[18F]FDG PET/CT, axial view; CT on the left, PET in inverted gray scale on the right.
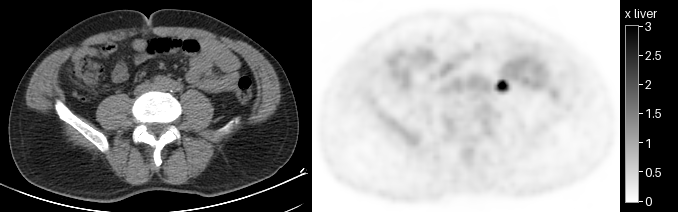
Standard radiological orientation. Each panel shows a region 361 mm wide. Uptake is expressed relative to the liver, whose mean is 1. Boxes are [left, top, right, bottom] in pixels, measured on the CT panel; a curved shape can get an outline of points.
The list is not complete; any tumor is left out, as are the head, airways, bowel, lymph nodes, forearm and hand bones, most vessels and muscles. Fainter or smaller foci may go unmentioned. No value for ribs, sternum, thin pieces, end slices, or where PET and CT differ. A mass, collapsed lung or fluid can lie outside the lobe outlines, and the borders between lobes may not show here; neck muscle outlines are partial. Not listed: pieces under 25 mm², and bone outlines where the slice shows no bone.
Lower abdomen, at the iliac crests.
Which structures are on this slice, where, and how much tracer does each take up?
Left common iliac artery at [168, 81, 182, 91]. Left deep back muscles, [164, 140, 212, 181], mean uptake 0.3 times the liver's. Right deep back muscles [109, 141, 150, 181]: mean uptake 0.3 times the liver's. Right gluteus medius at [63, 127, 92, 150]. Left psoas, [181, 90, 211, 128], mean uptake 0.3 times the liver's. The right psoas is at [97, 95, 131, 128], mean uptake 0.4 times the liver's. Left ilium: [222, 120, 236, 130]. Right ilium, outline 59,103 100,133 106,140 107,147 101,150 62,119 56,110, mean uptake 0.7 times the liver's. Vertebrae (parts of two levels) at [132, 92, 180, 122] and [133, 125, 145, 141] and [171, 127, 179, 137] and outline 168,131 175,138 161,148 159,151 161,161 157,165 154,160 156,148 138,139 145,132 158,141.
There is increased uptake outside the named organs at [185, 80, 195, 90] (peak above 3 times the liver's mean, the top of the scale).